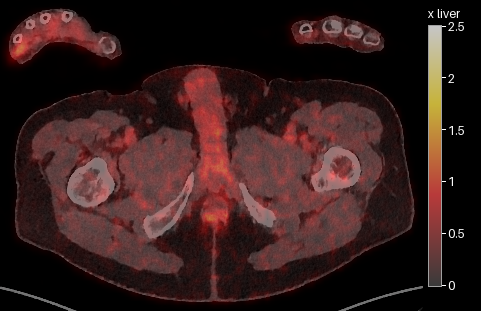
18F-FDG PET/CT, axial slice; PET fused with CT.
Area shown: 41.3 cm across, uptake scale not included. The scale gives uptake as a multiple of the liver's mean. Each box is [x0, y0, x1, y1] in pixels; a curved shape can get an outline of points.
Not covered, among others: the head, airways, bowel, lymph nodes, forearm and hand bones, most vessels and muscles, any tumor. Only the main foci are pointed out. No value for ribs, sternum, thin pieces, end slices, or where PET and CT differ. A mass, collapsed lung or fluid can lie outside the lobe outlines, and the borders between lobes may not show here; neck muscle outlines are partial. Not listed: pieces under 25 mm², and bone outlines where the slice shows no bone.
Pelvis.
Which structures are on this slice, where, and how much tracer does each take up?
[{"structure": "left gluteus maximus", "location": "[252, 197, 360, 269]", "uptake": "mean uptake 0.3 times the liver's"}, {"structure": "right gluteus maximus", "location": "[58, 210, 180, 270]", "uptake": "mean uptake 0.3 times the liver's"}, {"structure": "left inferior pubic (ischiopubic) ramus and ischium", "location": "outline 239,182 246,187 257,204 273,213 273,223 270,226 259,223 250,214 237,185", "uptake": "mean uptake 0.3 times the liver's"}, {"structure": "right inferior pubic (ischiopubic) ramus and ischium", "location": "outline 190,175 192,186 175,223 157,237 148,237 145,218 169,206 181,194", "uptake": "mean uptake 0.3 times the liver's"}, {"structure": "left femur", "location": "[313, 146, 361, 191]", "uptake": "mean uptake 0.4 times the liver's"}, {"structure": "right femur", "location": "[67, 156, 115, 206]", "uptake": "mean uptake 0.3 times the liver's"}]